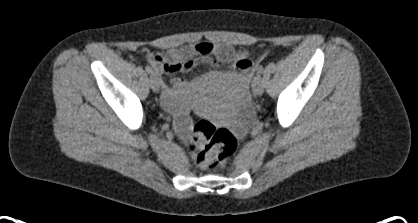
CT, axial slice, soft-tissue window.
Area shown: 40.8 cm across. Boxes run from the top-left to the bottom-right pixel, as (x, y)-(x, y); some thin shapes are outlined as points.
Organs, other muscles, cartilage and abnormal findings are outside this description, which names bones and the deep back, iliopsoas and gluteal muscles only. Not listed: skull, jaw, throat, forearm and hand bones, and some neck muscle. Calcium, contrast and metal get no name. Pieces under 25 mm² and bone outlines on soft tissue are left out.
Pelvic level.
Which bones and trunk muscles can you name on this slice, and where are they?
| Structure | Location |
|---|---|
| left ilium | (278, 50)-(323, 126) |
| right ilium | (91, 60)-(141, 129) |
| sacrum | (173, 173)-(250, 193) |
| left gluteus maximus | outline (344, 128) (354, 130) (354, 142) (349, 149) (307, 164) (267, 189) (253, 187) (256, 177) (268, 163) (287, 148) (319, 134) |
| right gluteus maximus | outline (59, 123) (152, 160) (166, 174) (174, 190) (159, 192) (126, 173) (71, 155) (59, 139) |
| left gluteus medius | (295, 53)-(358, 136) |
| right gluteus medius | outline (62, 67) (72, 71) (78, 95) (101, 117) (107, 129) (126, 139) (109, 133) (76, 130) (59, 122) (54, 73) |
| left gluteus minimus | outline (330, 51) (340, 53) (332, 89) (309, 112) (304, 112) (305, 103) (321, 81) (325, 54) |
| right gluteus minimus | outline (78, 60) (86, 62) (98, 92) (120, 122) (111, 121) (85, 98) (76, 70) |
| left iliopsoas | (262, 37)-(318, 92) |
| right iliopsoas | (90, 45)-(147, 95) |